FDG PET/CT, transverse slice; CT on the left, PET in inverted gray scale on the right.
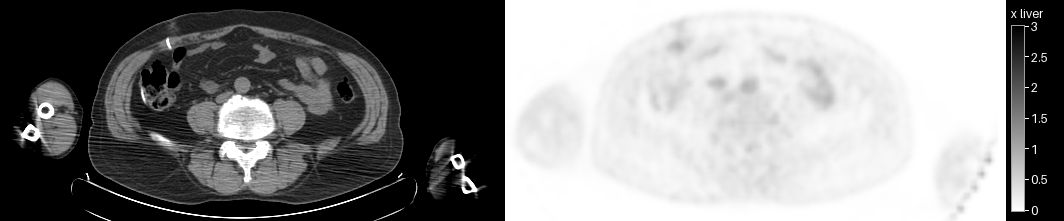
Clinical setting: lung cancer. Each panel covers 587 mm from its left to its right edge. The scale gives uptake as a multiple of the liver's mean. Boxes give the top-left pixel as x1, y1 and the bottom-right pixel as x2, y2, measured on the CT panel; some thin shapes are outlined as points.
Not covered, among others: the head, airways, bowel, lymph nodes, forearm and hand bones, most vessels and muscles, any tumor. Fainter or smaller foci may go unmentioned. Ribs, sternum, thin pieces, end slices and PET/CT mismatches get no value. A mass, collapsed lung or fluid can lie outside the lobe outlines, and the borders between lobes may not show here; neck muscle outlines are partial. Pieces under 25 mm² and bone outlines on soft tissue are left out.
Level of the iliac crests.
Aorta, x1=234 y1=77 x2=250 y2=93, mean uptake 0.8 times the liver's. Left deep back muscles x1=254 y1=153 x2=304 y2=192: mean uptake 0.3 times the liver's. Right deep back muscles x1=190 y1=153 x2=240 y2=191: mean uptake 0.3 times the liver's. Left psoas x1=274 y1=100 x2=303 y2=132: mean uptake 0.2 times the liver's. The right psoas is at x1=189 y1=102 x2=214 y2=133, mean uptake 0.3 times the liver's. Right ilium at x1=152 y1=135 x2=169 y2=145. Vertebrae (parts of two levels) x1=221 y1=103 x2=273 y2=139 and x1=219 y1=142 x2=233 y2=156 and x1=256 y1=142 x2=271 y2=152 and outline 233,147 244,154 259,147 266,154 257,159 249,169 247,181 244,179 244,169 238,161 227,155: mean uptake 0.3 times the liver's.